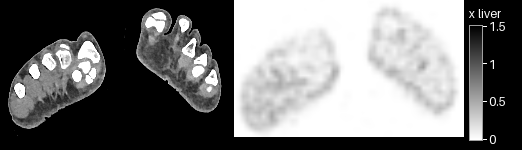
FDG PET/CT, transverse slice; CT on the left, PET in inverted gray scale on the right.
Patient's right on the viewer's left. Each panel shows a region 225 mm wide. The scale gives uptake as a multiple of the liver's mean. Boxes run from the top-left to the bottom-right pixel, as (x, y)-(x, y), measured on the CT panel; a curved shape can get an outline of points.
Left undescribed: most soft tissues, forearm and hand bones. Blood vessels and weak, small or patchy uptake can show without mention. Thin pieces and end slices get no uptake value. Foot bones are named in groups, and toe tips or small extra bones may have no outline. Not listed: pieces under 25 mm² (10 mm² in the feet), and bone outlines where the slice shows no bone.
The slice passes through the ankles or feet.
[{"structure": "left metatarsal and toe bones", "location": "(182, 36)-(206, 77) and (147, 12)-(164, 31) and (205, 70)-(216, 92) and (180, 18)-(187, 32)", "uptake": "about 0.1 x liver"}, {"structure": "right metatarsals", "location": "(73, 56)-(98, 82) and (42, 47)-(70, 69) and (30, 64)-(40, 78) and (15, 83)-(24, 98)", "uptake": "about 0.1 x liver"}, {"structure": "right toe bones", "location": "(78, 40)-(98, 58) and (61, 44)-(66, 46)"}]